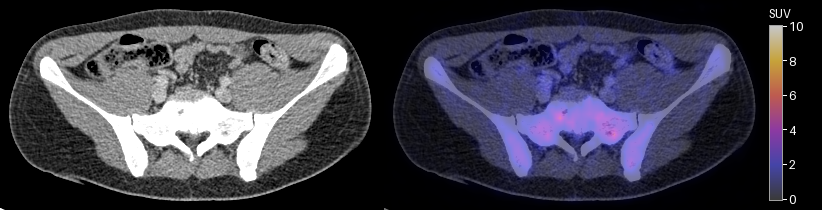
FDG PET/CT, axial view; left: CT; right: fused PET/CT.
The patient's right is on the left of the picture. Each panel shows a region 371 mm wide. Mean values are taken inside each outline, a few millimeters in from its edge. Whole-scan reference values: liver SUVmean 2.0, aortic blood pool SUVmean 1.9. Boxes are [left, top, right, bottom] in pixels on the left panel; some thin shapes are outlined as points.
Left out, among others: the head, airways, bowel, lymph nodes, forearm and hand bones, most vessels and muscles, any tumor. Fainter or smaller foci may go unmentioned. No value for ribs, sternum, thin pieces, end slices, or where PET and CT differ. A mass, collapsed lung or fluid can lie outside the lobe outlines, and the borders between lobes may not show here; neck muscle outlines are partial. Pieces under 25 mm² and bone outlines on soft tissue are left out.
Pelvis.
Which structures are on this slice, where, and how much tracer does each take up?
On this slice:
Left iliac artery: [220, 75, 230, 85]
Right iliac artery: [155, 75, 167, 84]
Left iliac vein: [215, 88, 231, 102]
Right iliac vein: [152, 85, 165, 100]
Left deep back muscles: [198, 149, 233, 177]; SUVmean 0.7
Right deep back muscles: [151, 151, 187, 177]; SUVmean 0.8
Left gluteus maximus: [263, 140, 305, 167]; SUVmean 0.6
Right gluteus maximus: [95, 148, 120, 165]
Left gluteus medius: outline 335,75 341,75 341,85 313,124 268,153 266,146 278,121; SUVmean 0.7
Right gluteus medius: outline 51,85 67,92 97,115 116,135 120,150 111,153 75,127 49,94 48,86; SUVmean 0.7
Left iliopsoas: [229, 61, 319, 110]; SUVmean 0.9
Right iliopsoas: [68, 66, 151, 113]; SUVmean 0.9
Left ilium: outline 334,43 347,55 344,70 303,94 274,121 260,148 254,177 246,181 240,174 237,149 254,128 255,114 271,114 304,91 317,76; SUVmean 2.0
Right ilium: outline 44,57 50,57 63,77 84,97 111,114 130,117 131,130 147,154 147,165 142,174 135,176 132,173 114,128 99,111 41,76 40,61; SUVmean 2.1
Sacrum: [132, 97, 253, 161]; SUVmean 2.8